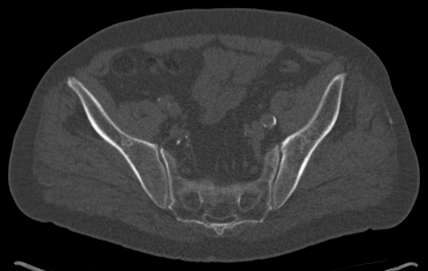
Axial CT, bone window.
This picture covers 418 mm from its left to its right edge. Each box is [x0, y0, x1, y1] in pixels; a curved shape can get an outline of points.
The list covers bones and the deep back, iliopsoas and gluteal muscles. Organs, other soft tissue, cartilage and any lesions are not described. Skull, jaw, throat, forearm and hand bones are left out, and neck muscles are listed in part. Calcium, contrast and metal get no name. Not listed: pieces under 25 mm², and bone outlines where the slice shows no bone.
Pelvis.
Structures:
Left iliac bone: outline 339,73 345,73 345,79 337,119 309,156 288,199 276,208 273,206 273,183 281,160 281,143 309,120 327,84
Right iliac bone: outline 73,76 95,96 121,129 157,146 168,187 164,202 153,202 124,156 93,128 79,96 68,86 68,78
Sacrum: [161, 149, 278, 234]
Left gluteus maximus: [270, 170, 391, 231]
Right gluteus maximus: outline 39,167 117,190 163,210 174,223 174,236 162,236 98,212 53,202 39,185 36,174
Left gluteus medius: [307, 90, 391, 183]
Right gluteus medius: outline 50,101 57,107 61,125 122,172 131,175 131,185 107,182 95,175 61,171 48,166 39,157 42,110
Left gluteus minimus: outline 355,78 365,89 355,107 351,126 340,139 319,149 321,141 338,123 347,81
Right gluteus minimus: outline 62,93 74,96 84,119 117,150 121,162 108,157 73,128 62,112 59,100
Left iliopsoas muscle: [270, 63, 340, 131]
Right iliopsoas muscle: [90, 81, 160, 137]